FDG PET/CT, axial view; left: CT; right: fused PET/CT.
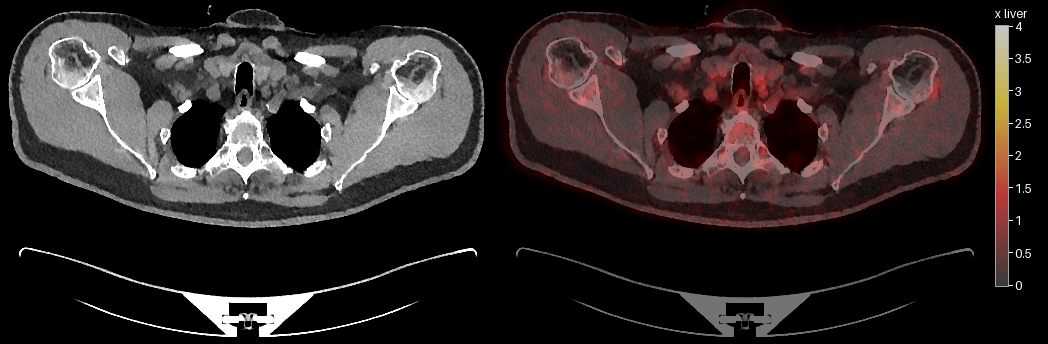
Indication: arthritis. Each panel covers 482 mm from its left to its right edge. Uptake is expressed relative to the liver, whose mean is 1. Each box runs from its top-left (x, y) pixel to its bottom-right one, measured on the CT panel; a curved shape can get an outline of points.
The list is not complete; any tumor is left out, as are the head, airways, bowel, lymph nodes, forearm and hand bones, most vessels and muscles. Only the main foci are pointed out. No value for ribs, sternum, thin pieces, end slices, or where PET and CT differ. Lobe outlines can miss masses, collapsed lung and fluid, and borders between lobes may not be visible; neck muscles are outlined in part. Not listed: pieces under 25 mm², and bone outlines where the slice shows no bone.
The slice passes through the thoracic inlet.
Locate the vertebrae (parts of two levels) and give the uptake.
At (227, 117) to (263, 145) and outline (233, 146) (256, 146) (262, 160) (278, 167) (278, 174) (269, 170) (257, 171) (247, 180) (246, 186) (242, 178) (229, 168) (213, 176) (211, 169) (230, 156); mean uptake 0.9 times the liver's.
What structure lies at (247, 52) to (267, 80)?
Left thyroid lobe.
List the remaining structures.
Left deep back muscles: (250, 172) to (282, 195); mean uptake 0.3 times the liver's
Right humerus: (50, 37) to (98, 88); mean uptake 0.3 times the liver's
Right thyroid lobe: (219, 54) to (240, 74)
Right deep back muscles: (209, 170) to (240, 194); mean uptake 0.3 times the liver's
Left scapula: outline (391, 86) (396, 86) (406, 98) (418, 101) (418, 108) (390, 124) (378, 147) (347, 175) (339, 190) (337, 183) (382, 136); mean uptake 0.5 times the liver's
Right clavicle: (173, 43) to (207, 56)
Left ribs: (300, 99) to (314, 112) and (321, 124) to (329, 141) and (264, 145) to (291, 172) and (303, 161) to (325, 175)
Left clavicle: (290, 52) to (323, 65)
Right ribs: (178, 101) to (191, 112) and (161, 129) to (169, 142) and outline (223, 146) (223, 154) (209, 168) (203, 171) (197, 169) (191, 177) (181, 177) (172, 171) (172, 167) (175, 166) (198, 169) (207, 164)
Right upper lobe: (168, 98) to (226, 170); mean uptake 0.2 times the liver's
Left upper lobe: (267, 98) to (323, 171); mean uptake 0.2 times the liver's
Right scapula: outline (93, 74) (100, 78) (107, 125) (154, 171) (152, 179) (141, 162) (119, 147) (108, 133) (104, 120) (73, 99) (72, 89) (86, 83) and (112, 48) to (126, 62); mean uptake 0.7 times the liver's
Left humerus: (393, 51) to (441, 102); mean uptake 0.2 times the liver's